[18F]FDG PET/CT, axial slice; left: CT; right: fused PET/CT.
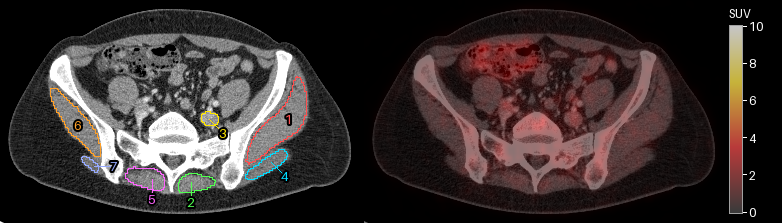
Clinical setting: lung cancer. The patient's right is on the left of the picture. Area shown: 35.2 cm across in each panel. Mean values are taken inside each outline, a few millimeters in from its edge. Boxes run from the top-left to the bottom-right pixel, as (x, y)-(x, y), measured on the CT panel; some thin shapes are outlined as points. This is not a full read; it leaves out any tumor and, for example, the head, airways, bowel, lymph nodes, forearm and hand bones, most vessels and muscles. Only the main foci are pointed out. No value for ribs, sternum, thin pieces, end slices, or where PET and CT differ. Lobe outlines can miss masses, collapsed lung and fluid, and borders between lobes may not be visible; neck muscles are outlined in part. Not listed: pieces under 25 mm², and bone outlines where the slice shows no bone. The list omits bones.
The slice passes through the pelvis.
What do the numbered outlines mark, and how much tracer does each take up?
1: left gluteus medius, mean SUV 0.8
2: left paraspinal muscles, mean SUV 0.8
3: left iliac vein
4: left gluteus maximus, mean SUV 0.8
5: right paraspinal muscles, mean SUV 0.9
6: right gluteus medius, mean SUV 0.7
7: right gluteus maximus
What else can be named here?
Left iliac artery: (210, 99)-(218, 105)
Right iliac artery: (142, 96)-(149, 102)
Right iliac vein: (135, 102)-(147, 118)
Left psoas muscle: (218, 80)-(247, 115); mean SUV 0.9
Left iliacus muscle: outline (273, 68) (277, 71) (277, 81) (271, 96) (249, 121) (240, 127) (233, 127) (233, 122) (267, 82); mean SUV 0.9
Right psoas muscle: (108, 77)-(138, 112); mean SUV 0.9
Right iliacus muscle: outline (79, 86) (94, 99) (104, 103) (117, 120) (117, 124) (110, 124) (94, 112) (82, 98)